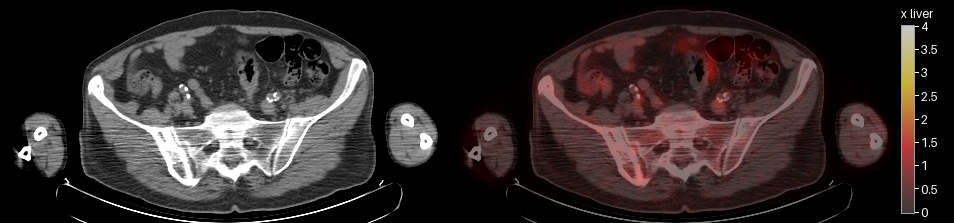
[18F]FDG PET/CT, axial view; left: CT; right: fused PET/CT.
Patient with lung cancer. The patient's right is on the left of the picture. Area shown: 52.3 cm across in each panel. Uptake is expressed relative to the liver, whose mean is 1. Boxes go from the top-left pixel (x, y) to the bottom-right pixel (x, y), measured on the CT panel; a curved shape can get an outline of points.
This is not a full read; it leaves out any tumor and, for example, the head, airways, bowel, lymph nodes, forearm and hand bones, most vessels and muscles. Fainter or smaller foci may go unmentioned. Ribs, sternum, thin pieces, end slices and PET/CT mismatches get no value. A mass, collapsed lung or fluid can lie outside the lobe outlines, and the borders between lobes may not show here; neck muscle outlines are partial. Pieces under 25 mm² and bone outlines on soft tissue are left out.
Pelvis.
Anatomy and uptake:
Left iliac artery: (267, 92) to (280, 101)
Right iliac artery: (180, 86) to (189, 97)
Left iliac vein: (261, 102) to (275, 113)
Right iliac vein: (182, 102) to (191, 114)
Left deep back muscles: (244, 171) to (263, 189); mean uptake 0.2 times the liver's
Right deep back muscles: (200, 172) to (226, 192); mean uptake 0.3 times the liver's
Left gluteus maximus: (274, 141) to (340, 191); mean uptake 0.2 times the liver's
Right gluteus maximus: (118, 150) to (184, 195); mean uptake 0.3 times the liver's
Left gluteus medius: outline (362, 82) (366, 86) (365, 100) (351, 125) (342, 133) (323, 138) (301, 150) (300, 147) (310, 130) (346, 104); mean uptake 0.2 times the liver's
Right gluteus medius: outline (92, 100) (122, 123) (149, 138) (157, 147) (158, 154) (117, 146) (108, 141) (92, 109); mean uptake 0.3 times the liver's
Left iliopsoas: outline (343, 73) (346, 74) (343, 92) (319, 110) (292, 114) (281, 101) (287, 91) (293, 92) (296, 102) (328, 95); mean uptake 0.3 times the liver's
Right iliopsoas: (116, 93) to (184, 125); mean uptake 0.3 times the liver's
Left ilium: outline (353, 59) (362, 61) (365, 67) (360, 71) (348, 96) (308, 127) (284, 169) (276, 174) (268, 174) (272, 171) (278, 144) (287, 133) (289, 121) (296, 117) (314, 116) (332, 105) (347, 85); mean uptake 0.5 times the liver's
Right ilium: outline (97, 76) (101, 80) (104, 96) (122, 113) (145, 125) (171, 128) (172, 140) (186, 157) (191, 176) (196, 181) (194, 185) (184, 184) (170, 173) (150, 132) (122, 118) (89, 93) (89, 82); mean uptake 0.6 times the liver's
Sacrum: (171, 110) to (288, 180); mean uptake 0.6 times the liver's